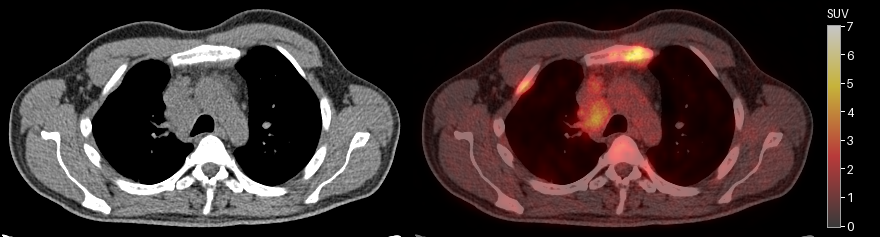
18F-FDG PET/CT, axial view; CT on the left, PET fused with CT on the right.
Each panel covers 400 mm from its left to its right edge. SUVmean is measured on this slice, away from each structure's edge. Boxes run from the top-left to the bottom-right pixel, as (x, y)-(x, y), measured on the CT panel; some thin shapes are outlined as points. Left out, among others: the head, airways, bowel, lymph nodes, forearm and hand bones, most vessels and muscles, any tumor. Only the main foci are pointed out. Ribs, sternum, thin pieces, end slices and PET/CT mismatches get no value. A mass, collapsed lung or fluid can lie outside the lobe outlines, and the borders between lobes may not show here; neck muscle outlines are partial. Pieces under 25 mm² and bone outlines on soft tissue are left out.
Thoracic level.
Left lower lobe at (244, 169)-(294, 185). The left upper lobe is at (235, 48)-(320, 173), SUVmean about 0.5. Right upper lobe, (92, 61)-(192, 183), SUVmean about 0.6. Aorta, (197, 80)-(248, 143), SUVmean about 1.5. Left deep back muscles (215, 188)-(248, 210): SUVmean about 0.8. Right deep back muscles, (169, 186)-(203, 210), SUVmean about 0.7. Left scapula at outline (359, 132) (368, 133) (366, 142) (350, 152) (344, 168) (320, 188) (315, 201) (306, 201) (323, 182) (343, 166) (351, 141). The right scapula is at outline (44, 131) (58, 133) (59, 154) (68, 173) (92, 195) (104, 201) (109, 207) (108, 212) (83, 204) (83, 190) (60, 164) (56, 143) (44, 138) (41, 134), SUVmean about 1.3. Sternum: (172, 44)-(237, 64). Vertebrae (parts of two levels): (192, 135)-(228, 164) and (194, 166)-(206, 180) and (210, 168)-(226, 182) and (177, 177)-(193, 188) and (227, 180)-(242, 191) and (204, 186)-(214, 211). Right ribs: (104, 66)-(125, 93) and (81, 120)-(91, 136) and (86, 144)-(99, 167) and outline (191, 156) (192, 166) (178, 178) (173, 188) (153, 193) (132, 193) (120, 185) (120, 181) (146, 186) (165, 181) (179, 171). Left ribs at (278, 48)-(305, 77) and (321, 100)-(330, 128) and (304, 148)-(323, 177) and outline (230, 159) (250, 180) (263, 186) (282, 189) (282, 193) (265, 195) (245, 189) (227, 166).
A focus of increased uptake lies at the edge of the sternum, at (212, 48)-(234, 63); peak SUV 5.4 in this picture. There is a focus of increased uptake in the chest, right of the midline (peak SUV 4.3 in this picture), at (171, 102)-(194, 127). Focal uptake in the chest, right of the midline, next to a right rib and the right upper lobe, at (109, 81)-(117, 91): peak SUV 3.8 in this picture.